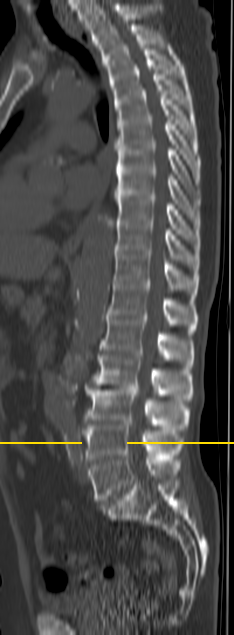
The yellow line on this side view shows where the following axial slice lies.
The line crosses the L4 vertebral body.
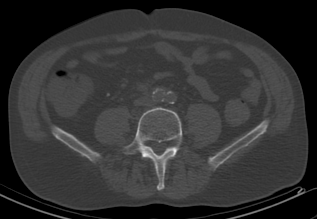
Axial CT, bone window.
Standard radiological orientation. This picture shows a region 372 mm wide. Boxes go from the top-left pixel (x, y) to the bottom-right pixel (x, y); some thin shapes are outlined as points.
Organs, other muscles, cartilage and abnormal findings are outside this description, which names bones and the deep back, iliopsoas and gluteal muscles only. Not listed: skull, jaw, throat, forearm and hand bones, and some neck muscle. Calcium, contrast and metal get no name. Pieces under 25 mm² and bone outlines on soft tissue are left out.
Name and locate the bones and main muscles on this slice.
[{"structure": "L4 vertebra", "location": "(123, 107) to (181, 189)"}, {"structure": "left ilium", "location": "outline (264, 121) (267, 121) (267, 126) (263, 133) (214, 169) (211, 168) (211, 157)"}, {"structure": "right ilium", "location": "outline (53, 127) (72, 135) (97, 153) (99, 158) (91, 161) (56, 138) (52, 133)"}, {"structure": "left deep back muscles", "location": "(167, 158) to (208, 197)"}, {"structure": "right deep back muscles", "location": "(101, 157) to (155, 196)"}, {"structure": "left psoas", "location": "(187, 104) to (219, 143)"}, {"structure": "right psoas", "location": "(95, 108) to (130, 143)"}]